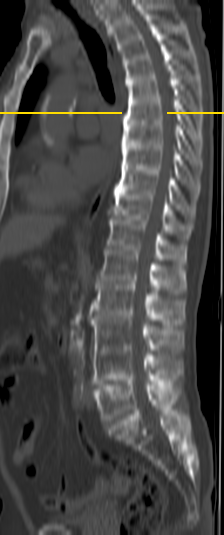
The yellow line on this side view shows where the following axial slice lies.
The line runs through the body of T7.
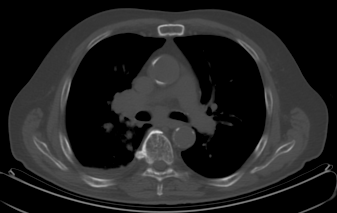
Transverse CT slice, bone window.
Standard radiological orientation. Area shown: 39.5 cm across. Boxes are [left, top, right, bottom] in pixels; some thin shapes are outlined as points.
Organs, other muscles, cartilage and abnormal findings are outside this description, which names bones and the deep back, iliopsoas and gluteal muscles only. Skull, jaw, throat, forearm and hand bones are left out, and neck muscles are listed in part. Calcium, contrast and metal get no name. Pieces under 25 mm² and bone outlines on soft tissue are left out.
Labeled structures:
Part of T6: [157, 181, 161, 194]
T7 vertebra: [142, 130, 172, 164] and [138, 169, 186, 180]
Left 4th rib: [238, 40, 259, 61]
Left 5th rib: [265, 89, 272, 114]
Left 6th rib: [254, 136, 266, 157]
Left 7th rib: [209, 173, 241, 186]
Right 4th rib: [87, 32, 107, 48]
Right 5th rib: [61, 80, 69, 109]
Right 6th rib: [60, 134, 71, 162]
Right 7th rib: [80, 174, 113, 186]
Sternum: [157, 24, 184, 36]
Left scapula: outline 291,141 293,141 294,144 288,151 279,154 261,169 251,172 255,167 261,166 269,161 280,146
Right scapula: outline 34,138 43,142 50,153 59,160 66,169 58,166 42,152 35,144
Left deep back muscles: [164, 180, 192, 193]
Right deep back muscles: [126, 178, 155, 193]